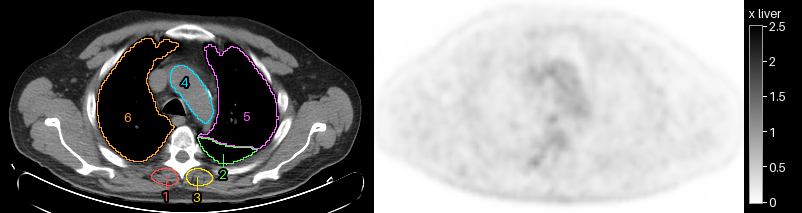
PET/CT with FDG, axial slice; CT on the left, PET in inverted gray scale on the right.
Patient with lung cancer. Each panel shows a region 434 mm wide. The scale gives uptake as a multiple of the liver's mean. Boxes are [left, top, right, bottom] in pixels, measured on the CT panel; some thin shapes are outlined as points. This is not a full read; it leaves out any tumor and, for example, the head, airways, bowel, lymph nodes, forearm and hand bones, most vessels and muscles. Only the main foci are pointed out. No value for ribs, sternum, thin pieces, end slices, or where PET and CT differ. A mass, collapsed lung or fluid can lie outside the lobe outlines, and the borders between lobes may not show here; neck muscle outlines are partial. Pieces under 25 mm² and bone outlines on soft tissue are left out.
The slice passes through the chest.
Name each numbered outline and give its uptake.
1: right deep back muscles, mean uptake 0.3 times the liver's
2: left lower lobe
3: left deep back muscles, mean uptake 0.3 times the liver's
4: aorta, mean uptake 0.7 times the liver's
5: left upper lobe, mean uptake 0.2 times the liver's
6: right upper lobe, mean uptake 0.3 times the liver's
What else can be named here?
Left scapula: outline 315,123 324,124 325,128 311,134 304,149 279,168 278,177 265,176 256,181 253,180 256,173 275,168 299,151 307,142 310,130
Right scapula: outline 49,118 56,118 59,121 64,142 77,155 90,164 112,168 113,175 105,169 93,169 87,173 78,172 81,162 62,143 57,128 45,123
Sternum: [166, 25, 213, 39]
Vertebra: [165, 128, 199, 175]; mean uptake 0.7 times the liver's
Right ribs: [100, 50, 122, 76] and [88, 96, 95, 124] and [102, 148, 124, 166]
Left ribs: [252, 56, 271, 82] and [278, 94, 286, 110] and [275, 120, 289, 144] and [196, 145, 200, 154] and [226, 168, 246, 173]